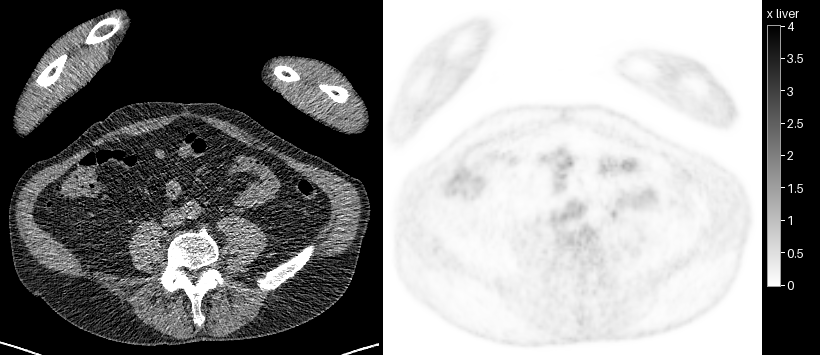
18F-FDG PET/CT, axial slice; left: CT; right: PET, darker meaning more uptake.
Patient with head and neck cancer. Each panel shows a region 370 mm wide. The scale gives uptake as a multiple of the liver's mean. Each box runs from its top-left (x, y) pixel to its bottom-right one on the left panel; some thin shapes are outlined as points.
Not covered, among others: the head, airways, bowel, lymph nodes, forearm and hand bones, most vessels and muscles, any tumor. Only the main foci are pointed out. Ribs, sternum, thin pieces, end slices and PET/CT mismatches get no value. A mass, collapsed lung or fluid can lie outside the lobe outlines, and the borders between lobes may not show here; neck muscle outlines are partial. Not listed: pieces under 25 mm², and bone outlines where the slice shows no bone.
Level of the iliac crests.
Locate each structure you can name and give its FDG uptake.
[{"structure": "aorta", "location": "(182, 202) to (198, 218)"}, {"structure": "inferior vena cava", "location": "(161, 211) to (183, 227)", "uptake": "mean uptake 0.7 times the liver's"}, {"structure": "left deep back muscles", "location": "(204, 287) to (260, 332)", "uptake": "mean uptake 0.3 times the liver's"}, {"structure": "right deep back muscles", "location": "(130, 287) to (191, 335)", "uptake": "mean uptake 0.3 times the liver's"}, {"structure": "left psoas", "location": "(220, 216) to (262, 265)", "uptake": "mean uptake 0.2 times the liver's"}, {"structure": "right psoas", "location": "(130, 222) to (162, 269)", "uptake": "mean uptake 0.3 times the liver's"}, {"structure": "left ilium", "location": "outline (311, 245) (313, 250) (308, 260) (291, 276) (273, 289) (260, 288) (259, 280)", "uptake": "mean uptake 0.3 times the liver's"}, {"structure": "vertebrae (parts of two levels)", "location": "(161, 232) to (217, 324) and (208, 270) to (222, 283) and (169, 276) to (173, 284)", "uptake": "mean uptake 0.5 times the liver's"}]